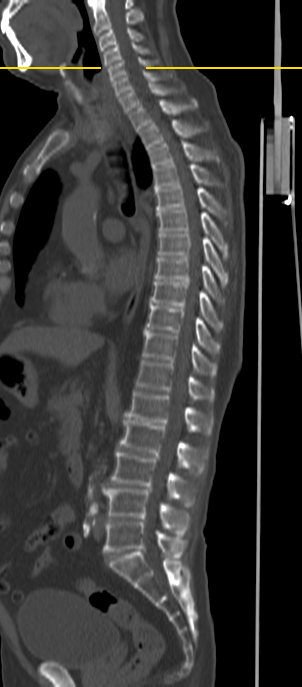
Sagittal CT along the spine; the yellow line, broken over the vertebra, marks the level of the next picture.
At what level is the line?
The line runs through the body of C5.
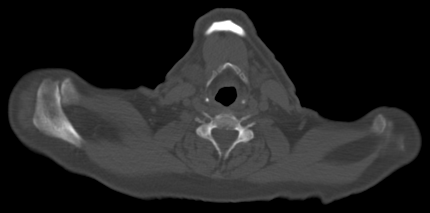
Transverse CT slice, bone window.
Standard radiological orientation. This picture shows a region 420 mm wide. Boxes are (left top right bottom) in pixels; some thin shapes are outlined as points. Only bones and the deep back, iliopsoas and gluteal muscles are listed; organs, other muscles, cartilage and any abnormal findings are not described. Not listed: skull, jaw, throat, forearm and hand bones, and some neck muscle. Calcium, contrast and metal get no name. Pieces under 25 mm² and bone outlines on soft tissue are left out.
Structures:
- C5: outline 202,113 211,117 230,113 236,119 249,116 240,124 246,127 254,122 247,128 252,131 252,138 239,141 226,158 219,158 213,142 196,132 202,124 195,120 196,117 203,119 205,124 211,121
- Left clavicle: (372 116 385 131)
- Right clavicle: (61 80 79 101)
- Right scapula: (35 81 83 146)
- Left paraspinal muscles (part): (231 151 249 169)
- Right paraspinal muscles (part): (193 154 206 164)